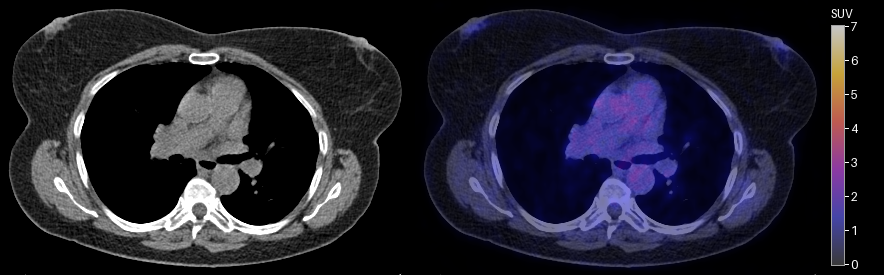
FDG PET/CT, axial slice; left: CT; right: fused PET/CT.
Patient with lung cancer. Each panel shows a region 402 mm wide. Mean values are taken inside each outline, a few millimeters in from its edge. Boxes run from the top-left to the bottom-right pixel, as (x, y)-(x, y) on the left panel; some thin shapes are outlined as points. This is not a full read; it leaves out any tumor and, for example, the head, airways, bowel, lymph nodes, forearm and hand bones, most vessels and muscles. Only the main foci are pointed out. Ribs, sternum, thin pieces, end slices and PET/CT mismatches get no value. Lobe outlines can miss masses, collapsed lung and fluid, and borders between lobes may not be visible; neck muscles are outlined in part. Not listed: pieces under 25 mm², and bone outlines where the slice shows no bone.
Chest.
[{"structure": "left lower lobe", "location": "(221, 170)-(310, 225)", "uptake": "SUVmean 0.5"}, {"structure": "right lower lobe", "location": "(91, 160)-(194, 222)", "uptake": "SUVmean 0.5"}, {"structure": "left upper lobe", "location": "(217, 63)-(317, 179)", "uptake": "SUVmean 0.5"}, {"structure": "right upper lobe", "location": "(81, 63)-(208, 174)", "uptake": "SUVmean 0.3"}, {"structure": "aorta", "location": "(211, 164)-(239, 194) and (178, 94)-(210, 120)", "uptake": "SUVmean 1.8"}, {"structure": "pulmonary artery", "location": "outline (223, 80) (236, 81) (242, 87) (239, 105) (224, 125) (214, 129) (207, 140) (190, 153) (161, 151) (161, 141) (180, 137) (208, 122) (212, 87) and (252, 164)-(259, 171)", "uptake": "SUVmean 1.6"}, {"structure": "left deep back muscles", "location": "(200, 226)-(237, 243)", "uptake": "SUVmean 0.6"}, {"structure": "right deep back muscles", "location": "(158, 224)-(190, 242)", "uptake": "SUVmean 0.8"}, {"structure": "left scapula", "location": "(304, 183)-(340, 219)"}, {"structure": "right scapula", "location": "(54, 177)-(95, 215)"}, {"structure": "sternum", "location": "(189, 53)-(218, 64)"}, {"structure": "vertebrae (parts of two levels)", "location": "outline (192, 180) (210, 184) (214, 192) (214, 211) (227, 221) (231, 230) (225, 231) (213, 220) (205, 219) (208, 207) (202, 202) (195, 202) (190, 207) (193, 219) (186, 219) (171, 230) (166, 228) (185, 208) (185, 189) and (192, 224)-(200, 236)"}, {"structure": "right ribs", "location": "(91, 72)-(116, 94) and (74, 115)-(83, 136) and (77, 155)-(87, 186) and outline (180, 199) (182, 208) (164, 226) (153, 230) (126, 230) (106, 211) (129, 223) (145, 224) (166, 217)"}, {"structure": "left ribs", "location": "(294, 90)-(314, 116) and (318, 132)-(327, 154) and (308, 169)-(321, 200) and outline (217, 200) (232, 217) (252, 226) (267, 226) (287, 220) (274, 231) (248, 233) (230, 225) (217, 210)"}]